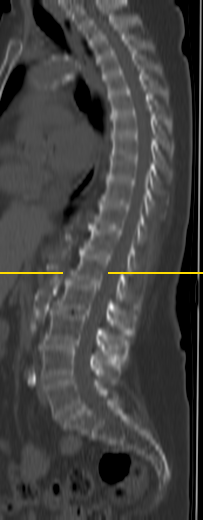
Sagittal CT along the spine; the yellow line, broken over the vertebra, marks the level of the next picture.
Level: L1.
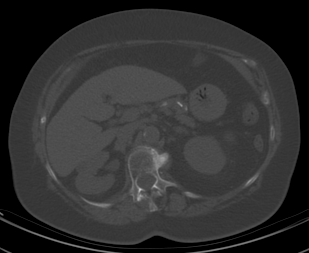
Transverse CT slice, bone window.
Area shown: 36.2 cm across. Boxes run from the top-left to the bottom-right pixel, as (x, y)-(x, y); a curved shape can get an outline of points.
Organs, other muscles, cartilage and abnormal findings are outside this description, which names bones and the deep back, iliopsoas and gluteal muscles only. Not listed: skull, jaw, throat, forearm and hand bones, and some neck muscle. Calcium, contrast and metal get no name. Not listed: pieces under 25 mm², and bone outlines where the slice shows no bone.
Anatomy:
- Part of T12: (138, 191)-(160, 211)
- L1 vertebra: (128, 146)-(176, 201)
- Left 10th rib: (270, 126)-(274, 139)
- Left 11th rib: (245, 173)-(258, 186)
- Left 12th rib: (185, 192)-(200, 197)
- Right 10th rib: (41, 118)-(45, 123)
- Right 11th rib: (46, 163)-(55, 180)
- Right 12th rib: (82, 198)-(110, 207)
- Left deep back muscles: (159, 193)-(206, 215)
- Right deep back muscles: (96, 202)-(146, 223)